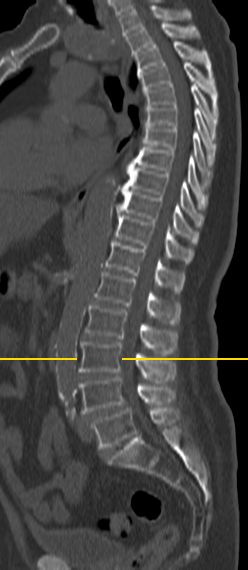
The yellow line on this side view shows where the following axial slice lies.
The line runs through the body of L3.
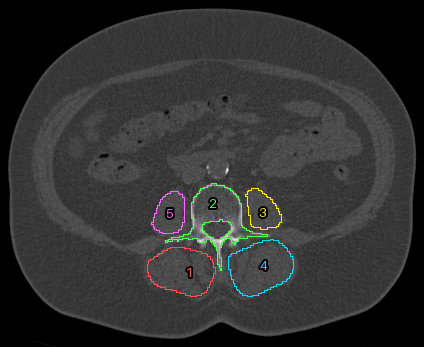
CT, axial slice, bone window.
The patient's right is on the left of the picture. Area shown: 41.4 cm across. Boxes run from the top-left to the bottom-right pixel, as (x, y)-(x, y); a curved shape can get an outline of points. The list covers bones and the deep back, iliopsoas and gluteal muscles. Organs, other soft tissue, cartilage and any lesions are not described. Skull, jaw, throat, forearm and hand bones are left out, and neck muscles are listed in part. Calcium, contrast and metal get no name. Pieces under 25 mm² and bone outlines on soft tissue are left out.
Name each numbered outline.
1: right deep back muscles
2: L3 vertebra
3: left psoas
4: left deep back muscles
5: right psoas